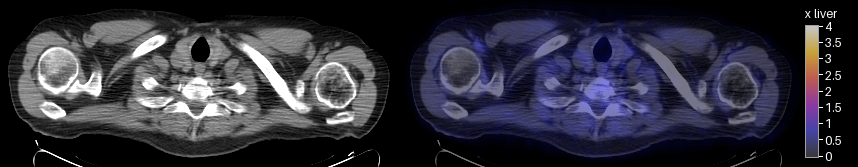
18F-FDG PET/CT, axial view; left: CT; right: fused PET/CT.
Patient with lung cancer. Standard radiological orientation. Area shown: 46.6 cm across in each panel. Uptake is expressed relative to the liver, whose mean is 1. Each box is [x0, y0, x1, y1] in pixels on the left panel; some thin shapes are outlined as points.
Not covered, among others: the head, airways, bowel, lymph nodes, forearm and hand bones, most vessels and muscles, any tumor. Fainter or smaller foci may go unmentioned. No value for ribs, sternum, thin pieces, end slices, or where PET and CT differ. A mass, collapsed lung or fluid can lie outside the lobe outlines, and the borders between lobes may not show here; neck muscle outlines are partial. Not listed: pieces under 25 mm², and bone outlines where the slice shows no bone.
The slice passes through the thoracic inlet.
[{"structure": "left thyroid lobe", "location": "[207, 38, 223, 65]"}, {"structure": "right thyroid lobe", "location": "[176, 37, 195, 67]"}, {"structure": "left deep back muscles", "location": "[200, 117, 227, 136]", "uptake": "mean uptake 0.5 times the liver's"}, {"structure": "right deep back muscles", "location": "[163, 113, 189, 133]", "uptake": "mean uptake 0.5 times the liver's"}, {"structure": "left clavicle", "location": "outline 247,47 262,56 297,97 311,104 309,111 300,113 288,105 247,51"}, {"structure": "right clavicle", "location": "[132, 37, 163, 58]"}, {"structure": "left humerus", "location": "[315, 63, 355, 108]", "uptake": "mean uptake 0.1 times the liver's"}, {"structure": "right humerus", "location": "[38, 47, 78, 93]", "uptake": "mean uptake 0.1 times the liver's"}, {"structure": "left scapula", "location": "[328, 109, 351, 123] and [296, 86, 301, 97]"}, {"structure": "right scapula", "location": "[67, 72, 100, 95] and [40, 101, 64, 117]", "uptake": "mean uptake 0.2 times the liver's"}, {"structure": "vertebrae (parts of two levels)", "location": "[182, 80, 211, 98] and [163, 102, 188, 113] and [203, 104, 229, 116] and [187, 110, 205, 120]", "uptake": "mean uptake 0.7 times the liver's"}, {"structure": "right ribs", "location": "[143, 76, 158, 89] and [137, 96, 177, 106]"}, {"structure": "left ribs", "location": "[231, 82, 245, 94] and [216, 97, 243, 111]"}]